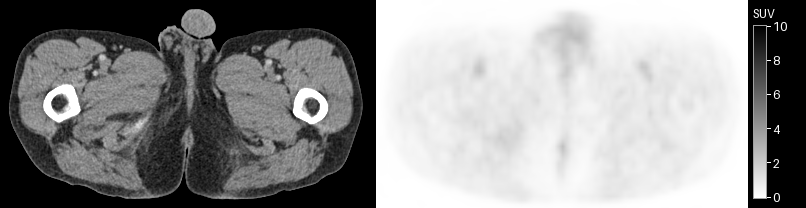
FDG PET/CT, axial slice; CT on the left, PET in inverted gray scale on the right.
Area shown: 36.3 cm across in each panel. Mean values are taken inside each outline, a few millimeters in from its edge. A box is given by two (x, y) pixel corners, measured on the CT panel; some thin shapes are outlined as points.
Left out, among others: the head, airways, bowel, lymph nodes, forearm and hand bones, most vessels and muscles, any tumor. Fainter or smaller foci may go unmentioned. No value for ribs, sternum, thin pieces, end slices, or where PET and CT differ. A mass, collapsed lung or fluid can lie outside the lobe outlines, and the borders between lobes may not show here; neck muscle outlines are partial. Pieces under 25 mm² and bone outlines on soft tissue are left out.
Level of the upper thighs, below the pelvic bones.
[{"structure": "left gluteus maximus", "location": "(238, 141)-(317, 185)", "uptake": "SUVmean about 0.8"}, {"structure": "right gluteus maximus", "location": "(56, 143)-(135, 185)", "uptake": "SUVmean about 0.9"}, {"structure": "right ischium", "location": "(136, 121)-(142, 128)"}, {"structure": "left femur", "location": "(293, 88)-(327, 123)", "uptake": "SUVmean about 0.8"}, {"structure": "right femur", "location": "(43, 84)-(80, 122)", "uptake": "SUVmean about 0.7"}]